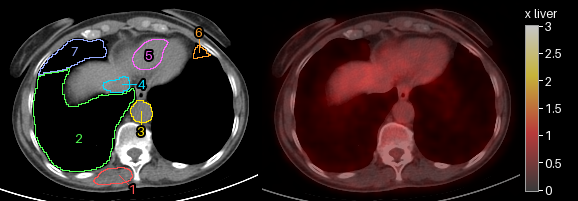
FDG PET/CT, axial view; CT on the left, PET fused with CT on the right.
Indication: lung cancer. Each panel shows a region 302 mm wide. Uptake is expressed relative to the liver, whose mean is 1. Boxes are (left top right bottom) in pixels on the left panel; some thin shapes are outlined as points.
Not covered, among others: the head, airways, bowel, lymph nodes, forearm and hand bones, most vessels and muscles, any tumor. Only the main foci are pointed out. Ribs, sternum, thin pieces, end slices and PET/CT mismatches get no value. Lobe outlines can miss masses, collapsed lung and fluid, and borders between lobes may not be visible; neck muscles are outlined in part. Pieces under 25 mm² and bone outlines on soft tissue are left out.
Lower chest and upper abdomen.
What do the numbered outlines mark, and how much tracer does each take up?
1: right deep back muscles, mean uptake 0.3 times the liver's
2: right lower lobe, mean uptake 0.3 times the liver's
3: aorta, mean uptake 0.6 times the liver's
4: inferior vena cava, mean uptake 0.8 times the liver's
5: right ventricle, mean uptake 0.6 times the liver's
6: left upper lobe
7: right middle lobe, mean uptake 0.2 times the liver's
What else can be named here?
Liver: (72 63 130 94); mean uptake on this slice 1.0 times the whole liver's mean
Left lower lobe: (148 56 233 162); mean uptake 0.3 times the liver's
Myocardium: (161 41 186 75)
Left ventricle: (173 48 177 55)
Left deep back muscles: (141 164 185 180); mean uptake 0.3 times the liver's
Vertebrae (parts of two levels): (116 123 150 160) and (120 134 128 145) and (122 158 149 180)
Right ribs: (34 56 47 73) and (29 93 32 111) and (30 131 38 148) and (46 163 64 176) and (76 173 91 177)
Left ribs: (203 44 217 55) and (229 76 235 94) and (232 117 237 134) and (203 152 221 167) and (173 163 186 167)